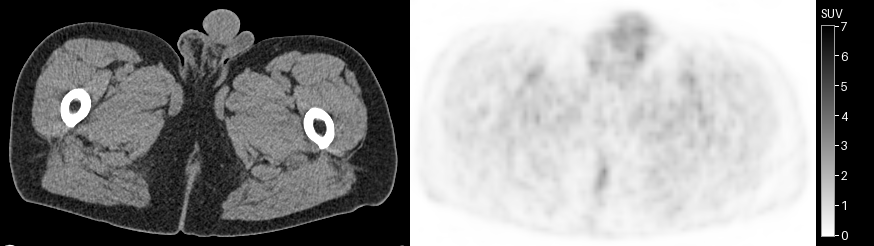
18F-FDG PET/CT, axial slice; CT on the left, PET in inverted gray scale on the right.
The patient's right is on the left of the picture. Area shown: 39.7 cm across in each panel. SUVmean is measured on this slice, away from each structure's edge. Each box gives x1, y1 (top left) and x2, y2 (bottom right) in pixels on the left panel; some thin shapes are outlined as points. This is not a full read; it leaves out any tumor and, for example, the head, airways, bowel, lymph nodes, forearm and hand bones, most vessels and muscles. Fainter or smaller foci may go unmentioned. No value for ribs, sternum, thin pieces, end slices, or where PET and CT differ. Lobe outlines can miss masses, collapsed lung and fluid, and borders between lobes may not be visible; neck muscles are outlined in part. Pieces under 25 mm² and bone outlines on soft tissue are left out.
Level of the upper thighs, below the pelvic bones.
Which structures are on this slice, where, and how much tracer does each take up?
[{"structure": "left gluteus maximus", "location": "x1=228 y1=160 x2=348 y2=218", "uptake": "SUVmean about 0.7"}, {"structure": "right gluteus maximus", "location": "x1=51 y1=146 x2=145 y2=204", "uptake": "SUVmean about 0.6"}, {"structure": "left femur", "location": "x1=304 y1=107 x2=334 y2=148", "uptake": "SUVmean about 0.8"}, {"structure": "right femur", "location": "x1=60 y1=88 x2=90 y2=126", "uptake": "SUVmean about 0.8"}]